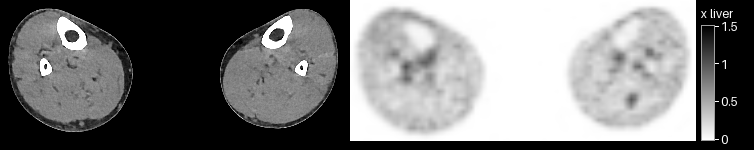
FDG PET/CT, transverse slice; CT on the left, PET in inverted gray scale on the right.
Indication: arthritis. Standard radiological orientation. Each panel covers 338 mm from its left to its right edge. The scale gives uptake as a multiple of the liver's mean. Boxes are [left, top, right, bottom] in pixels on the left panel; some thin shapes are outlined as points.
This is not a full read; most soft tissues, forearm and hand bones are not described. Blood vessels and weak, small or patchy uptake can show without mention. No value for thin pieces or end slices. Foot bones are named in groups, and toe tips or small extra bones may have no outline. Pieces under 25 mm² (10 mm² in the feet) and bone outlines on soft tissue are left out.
The slice passes through the lower legs.
Left fibula: [296, 60, 307, 76]. Right fibula at [39, 58, 51, 76]. Left tibia [262, 15, 293, 48]: mean uptake 0.1 times the liver's. Right tibia [56, 15, 86, 50]: mean uptake 0.1 times the liver's.